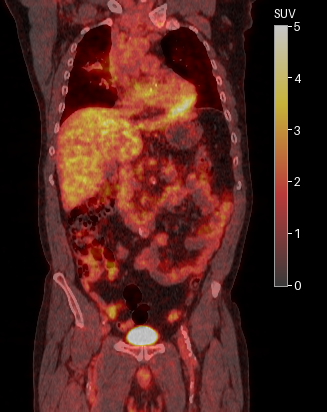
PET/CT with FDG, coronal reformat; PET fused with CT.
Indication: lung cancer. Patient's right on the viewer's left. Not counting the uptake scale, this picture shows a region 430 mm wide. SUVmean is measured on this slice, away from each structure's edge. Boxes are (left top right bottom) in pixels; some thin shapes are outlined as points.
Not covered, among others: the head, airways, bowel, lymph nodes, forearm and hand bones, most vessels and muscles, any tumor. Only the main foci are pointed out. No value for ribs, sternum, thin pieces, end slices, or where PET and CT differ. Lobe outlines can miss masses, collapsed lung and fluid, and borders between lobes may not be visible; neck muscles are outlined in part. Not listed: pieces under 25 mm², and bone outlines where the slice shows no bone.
The plane lies in the middle of the trunk.
[{"structure": "urinary bladder", "location": "(127 326 158 345)", "uptake": "peak above SUV 5, the top of the scale"}, {"structure": "liver", "location": "(54 109 195 211)", "uptake": "SUVmean 2.7"}, {"structure": "left lower lobe", "location": "(196 101 220 109)"}, {"structure": "right lower lobe", "location": "(60 90 116 123)", "uptake": "SUVmean 0.8"}, {"structure": "right middle lobe", "location": "(68 71 116 95)", "uptake": "SUVmean 0.7"}, {"structure": "left upper lobe", "location": "(162 28 220 104)", "uptake": "SUVmean 0.6"}, {"structure": "right upper lobe", "location": "(71 26 110 72)", "uptake": "SUVmean 0.7"}, {"structure": "pancreas", "location": "(160 165 177 181)", "uptake": "SUVmean 1.7"}, {"structure": "stomach", "location": "(164 118 202 149)", "uptake": "SUVmean 1.1"}, {"structure": "myocardium", "location": "outline 170,77 181,77 191,82 194,86 195,102 191,108 177,113 168,113 159,108 175,109 184,105 188,100 188,92 184,85 181,83 166,83", "uptake": "SUVmean 3.0"}, {"structure": "left atrium", "location": "(135 82 163 104)", "uptake": "SUVmean 2.6"}, {"structure": "right atrium", "location": "(124 94 141 106)", "uptake": "SUVmean 2.1"}, {"structure": "left ventricle", "location": "(159 84 187 108)", "uptake": "SUVmean 2.5"}, {"structure": "aorta", "location": "(121 37 147 76) and (139 228 147 235)", "uptake": "SUVmean 2.0"}, {"structure": "left external iliac or femoral artery", "location": "outline 180,324 184,324 187,330 187,342 189,343 191,355 188,355 188,346 186,344 185,337 180,329"}, {"structure": "right external iliac artery", "location": "(101 315 106 323)"}, {"structure": "left external iliac or femoral vein", "location": "(176 330 186 355)", "uptake": "SUVmean 1.7"}, {"structure": "right external iliac or femoral vein", "location": "(103 322 109 332)"}, {"structure": "inferior vena cava", "location": "(117 150 133 203) and (120 103 141 119)", "uptake": "SUVmean 2.3"}, {"structure": "portal and splenic vein", "location": "(160 170 163 179)"}, {"structure": "pulmonary artery", "location": "(139 56 158 72)", "uptake": "SUVmean 1.8"}, {"structure": "right gluteus medius", "location": "(48 294 58 330)", "uptake": "SUVmean 0.6"}, {"structure": "right gluteus minimus", "location": "(57 285 69 327)", "uptake": "SUVmean 0.5"}, {"structure": "left iliopsoas", "location": "(190 288 213 349)", "uptake": "SUVmean 0.7"}, {"structure": "right iliopsoas", "location": "(70 288 100 370)", "uptake": "SUVmean 0.8"}, {"structure": "left pubic bone", "location": "(143 343 163 360)", "uptake": "SUVmean 1.6"}, {"structure": "left ilium", "location": "(211 281 220 297)", "uptake": "SUVmean 1.0"}, {"structure": "right ilium", "location": "outline 56,272 62,273 65,284 75,298 83,318 83,327 79,327 75,323 75,316 70,308 66,292 54,280 54,273", "uptake": "SUVmean 1.2"}, {"structure": "right pubic bone", "location": "(113 341 142 360)", "uptake": "SUVmean 1.5"}, {"structure": "left clavicle", "location": "(149 4 166 27)", "uptake": "SUVmean 1.4"}, {"structure": "right clavicle", "location": "(107 0 120 12)", "uptake": "SUVmean 0.8"}, {"structure": "right ribs", "location": "(99 19 111 25) and (82 28 87 33) and (71 43 75 51) and (68 58 72 65) and (65 71 69 80) and (62 86 67 95) and (59 103 64 111) and (54 124 58 132) and (50 146 53 154) and (49 174 52 183)"}, {"structure": "left ribs", "location": "(168 21 178 29) and (190 26 195 33) and (203 41 208 50) and (210 60 214 68) and (216 77 220 85) and (220 92 224 102) and (224 110 230 121) and (231 133 235 143) and (233 155 236 164) and (237 182 239 188)"}]